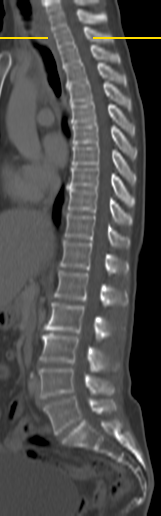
Sagittal CT along the spine; the yellow line, broken over the vertebra, marks the level of the next picture.
The line runs through the body of T2.
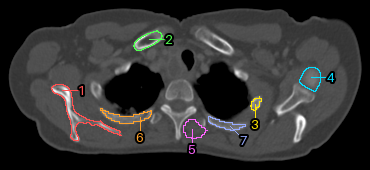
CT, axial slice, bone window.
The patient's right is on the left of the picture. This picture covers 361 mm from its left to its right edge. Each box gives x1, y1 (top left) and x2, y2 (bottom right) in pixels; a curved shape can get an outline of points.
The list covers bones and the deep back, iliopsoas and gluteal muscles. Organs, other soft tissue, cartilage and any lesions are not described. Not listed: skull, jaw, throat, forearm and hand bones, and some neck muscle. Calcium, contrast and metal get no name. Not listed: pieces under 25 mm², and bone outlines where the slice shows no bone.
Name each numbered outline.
1: right scapula
2: right clavicle
3: left 2nd rib
4: left humerus
5: left deep back muscles
6: right 3rd rib
7: left 3rd rib
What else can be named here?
T2 vertebra: x1=165 y1=79 x2=193 y2=101 and outline 160,107 170,108 176,113 181,113 186,108 195,108 195,112 181,122 179,138 176,138 176,125 173,119
Part of T3: x1=151 y1=113 x2=159 y2=123 and x1=199 y1=119 x2=204 y2=126
Left 1st rib: x1=234 y1=69 x2=247 y2=80
Right 1st rib: x1=116 y1=62 x2=130 y2=74
Right 2nd rib: x1=91 y1=82 x2=101 y2=98
Left clavicle: x1=197 y1=30 x2=234 y2=56
Left scapula: outline 296,82 314,92 311,101 297,108 307,123 298,141 293,140 294,116 290,112 278,116 273,108 290,95
Right deep back muscles: x1=150 y1=118 x2=173 y2=137